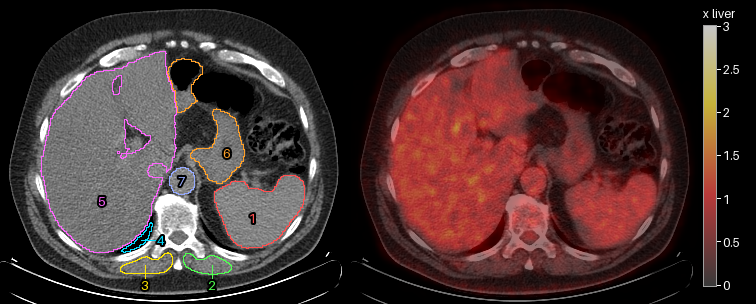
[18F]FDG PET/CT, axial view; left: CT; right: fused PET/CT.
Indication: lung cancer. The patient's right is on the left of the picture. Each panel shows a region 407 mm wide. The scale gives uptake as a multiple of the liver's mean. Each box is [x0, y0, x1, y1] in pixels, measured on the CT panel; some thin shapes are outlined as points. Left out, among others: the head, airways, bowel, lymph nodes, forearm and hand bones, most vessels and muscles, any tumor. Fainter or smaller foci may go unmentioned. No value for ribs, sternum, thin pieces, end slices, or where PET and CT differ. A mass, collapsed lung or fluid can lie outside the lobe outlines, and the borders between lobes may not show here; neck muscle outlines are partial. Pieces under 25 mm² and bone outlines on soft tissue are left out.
Lower chest and upper abdomen.
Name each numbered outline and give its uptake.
1: spleen, mean uptake 0.9 times the liver's
2: left deep back muscles, mean uptake 0.3 times the liver's
3: right deep back muscles, mean uptake 0.4 times the liver's
4: right lower lobe
5: liver, mean uptake on this slice 1.0 times the whole liver's mean
6: stomach, mean uptake 0.5 times the liver's
7: aorta, mean uptake 0.9 times the liver's
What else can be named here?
Inferior vena cava: [148, 164, 165, 176]
Portal and splenic vein: [127, 136, 142, 152] and [253, 180, 259, 187] and [242, 173, 248, 180]
Vertebrae (parts of two levels): [152, 200, 204, 257] and [175, 260, 179, 269]; mean uptake 0.8 times the liver's
Right ribs: [61, 78, 78, 95] and [40, 118, 47, 139] and [36, 175, 43, 198] and [57, 230, 79, 249] and outline 150,240 149,247 141,254 121,261 110,258 134,252 145,246
Left ribs: [277, 81, 283, 85] and [300, 108, 306, 126] and [310, 159, 315, 176] and [285, 216, 301, 236] and [215, 247, 245, 260]